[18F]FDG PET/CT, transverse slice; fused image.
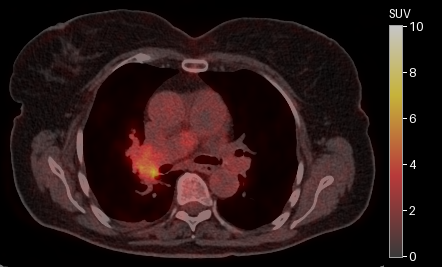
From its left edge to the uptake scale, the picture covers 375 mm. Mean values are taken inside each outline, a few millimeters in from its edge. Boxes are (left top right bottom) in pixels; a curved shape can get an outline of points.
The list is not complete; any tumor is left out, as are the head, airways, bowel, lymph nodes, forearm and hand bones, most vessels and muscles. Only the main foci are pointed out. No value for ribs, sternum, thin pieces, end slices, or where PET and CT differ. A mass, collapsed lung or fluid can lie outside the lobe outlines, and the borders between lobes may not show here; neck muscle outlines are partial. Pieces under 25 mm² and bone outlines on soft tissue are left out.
Chest.
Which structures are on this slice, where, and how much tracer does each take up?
The left lower lobe is at (219 174 290 227), SUVmean 0.4. Right lower lobe (83 137 172 220) and (162 171 179 184): SUVmean 0.5. The right middle lobe is at (119 137 130 154). The left upper lobe is at (200 71 296 188), SUVmean 0.4. Right upper lobe (83 64 175 145): SUVmean 0.4. Aorta (148 92 184 126) and (210 167 238 197): SUVmean 1.8. The pulmonary artery is at (167 91 235 162) and (237 160 247 166), SUVmean 1.5. The left deep back muscles are at (197 221 226 239), SUVmean 0.7. Right deep back muscles, (160 221 189 239), SUVmean 0.7. Left scapula at (292 176 333 226). The right scapula is at (48 157 82 210). The sternum is at (182 59 207 71). Vertebra, (177 174 212 205) and (176 211 210 230), SUVmean 2.0. Right ribs: (113 54 146 71) and (77 132 82 162) and (79 174 87 196) and (93 206 110 227). Left ribs: (268 80 299 123) and (297 163 303 183) and (290 191 298 207) and (211 202 237 231) and (273 214 287 230).
Focal uptake in the chest, right of the midline, next to the right lower lobe, at (130 145 161 180): peak SUV 6.7 in this picture.